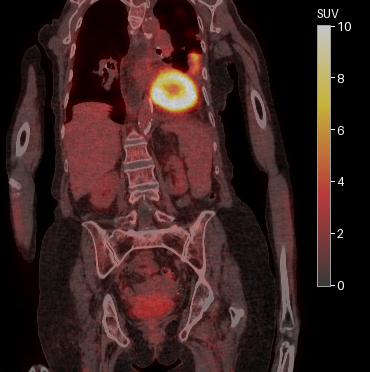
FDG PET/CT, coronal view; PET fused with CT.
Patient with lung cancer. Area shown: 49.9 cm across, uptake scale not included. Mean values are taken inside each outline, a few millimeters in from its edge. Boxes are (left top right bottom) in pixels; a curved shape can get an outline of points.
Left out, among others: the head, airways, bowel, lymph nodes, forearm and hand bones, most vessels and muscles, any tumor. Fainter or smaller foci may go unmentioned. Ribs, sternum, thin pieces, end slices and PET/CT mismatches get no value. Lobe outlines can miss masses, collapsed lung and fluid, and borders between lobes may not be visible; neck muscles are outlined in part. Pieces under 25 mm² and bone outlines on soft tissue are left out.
The plane lies in the back part of the trunk.
Right adrenal at (117 142 121 158). Bladder (132 299 173 318): SUV up to 3.8 here. Left kidney, (166 155 187 195), mean SUV 1.9, similar to the liver. Right kidney (90 171 117 207): mean SUV 2.0, similar to the liver. The liver is at (65 114 118 199), mean SUV 1.9. Lower lobe of the left lung: (171 56 184 65). The lower lobe of the right lung is at (69 26 128 104) and (112 108 123 122) and (105 71 115 78), mean SUV 0.6, well below the liver. Middle lobe of the right lung at outline 85,57 87,57 81,63 78,75 74,80 74,70 76,61 79,58. Upper lobe of the left lung, (154 0 199 64), mean SUV 0.6, well below the liver. The upper lobe of the right lung is at (76 0 126 58), mean SUV 0.5, well below the liver. The spleen is at (161 121 211 197), mean SUV 1.7, similar to the liver. Heart muscle, (152 71 194 105), mean SUV 9.8, well above the liver. Left ventricle, (159 81 190 103), mean SUV 8.5, well above the liver. Aorta (138 93 152 131) and (143 17 158 43): mean SUV 1.8, similar to the liver. Pulmonary artery: (157 33 161 35) and (168 46 170 50). Left gluteus maximus, (222 254 242 303) and (218 336 234 368), mean SUV 0.7. Right gluteus maximus (70 259 96 371): mean SUV 0.6. The left gluteus medius is at (205 219 225 278), mean SUV 0.7. Right gluteus medius, (80 228 93 281), mean SUV 0.8. Left psoas muscle: outline 157,166 168,194 168,199 170,200 170,206 163,199 160,181 157,177. Right psoas muscle at (118 171 123 204). Left iliac bone, acetabulum and ischium (179 209 213 341): mean SUV 1.2. Right iliac bone (82 220 116 277): mean SUV 1.4. Right pelvic bone (102 295 128 346): mean SUV 1.1. The sacrum is at (106 224 189 264), mean SUV 1.3. The left femur is at (230 306 243 327), mean SUV 0.5. Left humerus, (251 89 265 128), mean SUV 0.7. The right humerus is at (16 121 28 156) and (10 177 19 189), mean SUV 0.6. The left scapula is at outline 197,0 204,1 208,4 213,4 216,0 222,0 215,7 212,14 212,24 219,28 217,33 210,30 210,9 204,3. Right scapula: outline 71,0 86,0 80,4 70,19 70,40 68,43 64,43 63,39 68,34 69,19 77,8 77,4. Vertebrae (parts of 7 levels) (129 0 145 19) and (127 18 140 30) and (126 128 142 139) and (122 142 151 163) and (124 164 156 187) and (129 187 158 202) and (115 211 135 223) and (155 211 174 221): mean SUV 1.8. Right ribs: (121 0 126 3) and (76 16 81 30) and (70 44 75 56) and (69 69 72 79) and (63 93 67 105) and (61 126 64 137) and (63 159 67 170). Left ribs: (197 15 201 28) and (200 40 204 51) and (202 67 206 78) and (202 85 207 103) and (208 111 213 124) and (214 142 215 148) and (214 166 217 172).
Focal uptake in the chest, left of the midline, next to the upper lobe of the left lung, at (188 50 200 75): SUV up to 6.4 here. Focal uptake in the chest, right of the midline, next to the lower lobe of the right lung, at (101 104 107 108): SUV up to 3.3 here.